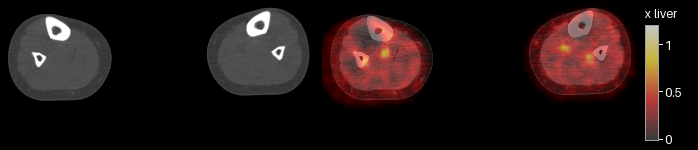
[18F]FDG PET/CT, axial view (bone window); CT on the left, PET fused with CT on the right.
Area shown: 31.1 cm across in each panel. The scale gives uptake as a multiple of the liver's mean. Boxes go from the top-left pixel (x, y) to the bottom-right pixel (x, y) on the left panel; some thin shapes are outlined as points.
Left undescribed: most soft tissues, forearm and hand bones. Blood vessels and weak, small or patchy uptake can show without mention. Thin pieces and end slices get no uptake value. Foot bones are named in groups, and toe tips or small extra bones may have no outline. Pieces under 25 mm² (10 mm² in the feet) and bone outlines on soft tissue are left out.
The slice passes through the lower legs.
[{"structure": "left fibula", "location": "(271, 45) to (285, 60)"}, {"structure": "right fibula", "location": "(32, 51) to (46, 67)"}, {"structure": "left tibia", "location": "(245, 10) to (270, 37)", "uptake": "about 0.1 x liver"}, {"structure": "right tibia", "location": "(44, 16) to (70, 41)", "uptake": "about 0.4 x liver"}]